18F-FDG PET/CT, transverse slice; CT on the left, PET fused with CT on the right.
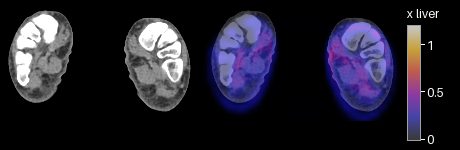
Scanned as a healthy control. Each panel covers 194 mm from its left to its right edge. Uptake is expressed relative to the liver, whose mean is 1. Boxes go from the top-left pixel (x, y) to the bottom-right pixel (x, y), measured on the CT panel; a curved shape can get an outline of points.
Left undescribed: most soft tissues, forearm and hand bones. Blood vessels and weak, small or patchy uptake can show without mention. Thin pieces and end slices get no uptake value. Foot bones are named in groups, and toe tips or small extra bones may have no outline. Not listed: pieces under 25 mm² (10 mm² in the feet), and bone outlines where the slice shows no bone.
The slice passes through the ankles or feet.
| Structure | Location | Uptake |
|---|---|---|
| right tarsal and metatarsal bones | (15, 15) to (56, 84) | - |
| left tarsal bones | (139, 22) to (182, 82) | mean uptake 0.2 times the liver's |